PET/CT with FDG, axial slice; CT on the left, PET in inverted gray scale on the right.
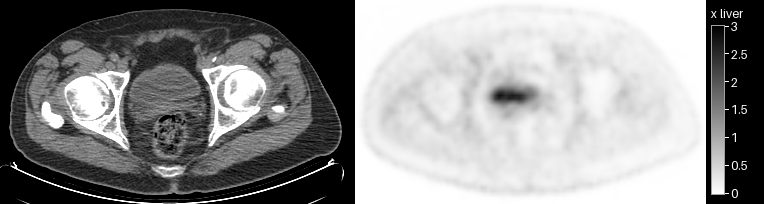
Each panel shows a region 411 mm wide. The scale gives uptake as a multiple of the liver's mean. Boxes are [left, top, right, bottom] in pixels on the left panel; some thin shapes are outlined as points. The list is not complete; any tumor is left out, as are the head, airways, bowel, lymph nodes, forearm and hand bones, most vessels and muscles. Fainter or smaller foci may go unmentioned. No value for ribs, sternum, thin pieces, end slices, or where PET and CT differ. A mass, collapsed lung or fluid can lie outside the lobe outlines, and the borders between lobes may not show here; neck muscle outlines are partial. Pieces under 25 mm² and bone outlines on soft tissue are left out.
Pelvis.
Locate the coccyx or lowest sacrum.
At [155, 167, 182, 176].
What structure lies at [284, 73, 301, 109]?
Left gluteus medius.
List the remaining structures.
Left iliopsoas: [219, 40, 260, 65]; mean uptake 0.3 times the liver's
Right gluteus medius: [28, 80, 45, 117]; mean uptake 0.5 times the liver's
Left external iliac or femoral vein: [197, 57, 211, 69]
Urinary bladder: [129, 64, 199, 103]; peak uptake 2.8 times the liver's mean
Right external iliac or femoral artery: [110, 53, 118, 61]
Left gluteus maximus: outline 302,110 307,111 308,122 288,142 216,172 196,171 198,163 219,146 271,127; mean uptake 0.2 times the liver's
Right femur: [64, 75, 108, 123] and [42, 103, 62, 127]; mean uptake 0.3 times the liver's
Left femur: [224, 69, 265, 111] and [276, 107, 283, 112]; mean uptake 0.1 times the liver's
Left gluteus minimus: [270, 67, 281, 99]
Right hip bone around the acetabulum: [75, 71, 128, 147]; mean uptake 0.6 times the liver's
Right external iliac or femoral vein: [117, 59, 126, 70]
Right iliopsoas: [75, 49, 107, 69]; mean uptake 0.4 times the liver's
Left external iliac or femoral artery: [209, 54, 216, 61]
Right gluteus maximus: outline 33,122 59,135 90,139 127,154 138,160 141,167 136,172 118,171 48,149 31,136 29,127; mean uptake 0.3 times the liver's
Left hip bone around the acetabulum: [203, 66, 258, 145]; mean uptake 0.4 times the liver's
Right gluteus minimus: [48, 94, 53, 105]
Increased uptake in or close to the urinary bladder lies at [139, 90, 170, 100]; peak uptake 2.8 times the liver's mean.